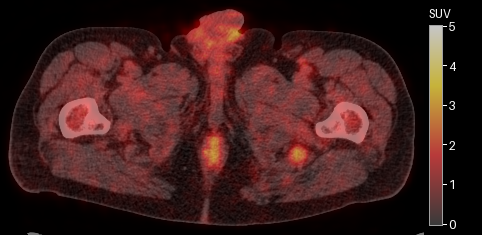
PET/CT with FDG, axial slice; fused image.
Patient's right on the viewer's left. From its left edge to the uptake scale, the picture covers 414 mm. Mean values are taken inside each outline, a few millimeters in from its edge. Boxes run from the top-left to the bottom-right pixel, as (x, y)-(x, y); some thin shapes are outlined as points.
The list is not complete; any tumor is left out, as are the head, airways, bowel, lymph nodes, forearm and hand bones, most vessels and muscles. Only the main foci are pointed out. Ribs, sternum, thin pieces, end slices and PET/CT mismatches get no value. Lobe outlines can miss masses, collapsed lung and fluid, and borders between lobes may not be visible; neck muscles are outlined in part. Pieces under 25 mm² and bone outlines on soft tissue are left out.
Upper thighs.
Left gluteus maximus, (246, 151)-(373, 201), SUVmean 0.6. Right gluteus maximus (49, 143)-(168, 196): SUVmean 0.6. The left femur is at (316, 102)-(368, 142), SUVmean 1.3. The right femur is at (59, 97)-(109, 137), SUVmean 1.4.